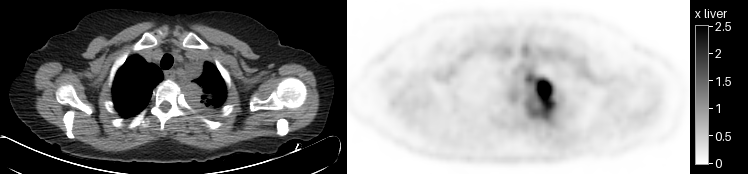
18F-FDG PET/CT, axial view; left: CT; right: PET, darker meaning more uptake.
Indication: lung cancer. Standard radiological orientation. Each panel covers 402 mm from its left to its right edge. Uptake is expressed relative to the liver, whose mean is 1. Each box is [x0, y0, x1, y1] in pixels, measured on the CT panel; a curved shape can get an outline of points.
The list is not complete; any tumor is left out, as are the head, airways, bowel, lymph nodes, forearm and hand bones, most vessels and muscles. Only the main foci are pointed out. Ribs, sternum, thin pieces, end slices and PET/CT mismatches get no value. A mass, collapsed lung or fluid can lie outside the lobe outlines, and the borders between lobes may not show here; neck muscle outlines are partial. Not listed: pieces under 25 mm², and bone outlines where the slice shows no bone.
Chest.
Upper lobe of the left lung at [200, 62, 225, 107]. The upper lobe of the right lung is at [112, 55, 162, 118], about 0.2 x liver. Left paraspinal muscles, [166, 118, 189, 136], about 0.6 x liver. Right paraspinal muscles, [140, 116, 159, 135], about 0.5 x liver. The left clavicle is at [184, 34, 209, 50]. The right clavicle is at [132, 33, 156, 51], about 0.3 x liver. Left humerus, [274, 77, 307, 110], about 0.2 x liver. Right humerus: [56, 83, 71, 92]. Left scapula, [250, 93, 282, 110] and [278, 119, 289, 134], about 0.3 x liver. Right scapula outline 69,86 82,102 92,107 91,113 74,110 72,136 67,135 63,122 71,108 56,97 56,93: about 0.4 x liver. Vertebrae (parts of two levels): [160, 80, 178, 91] and outline 159,89 175,95 176,107 182,113 170,116 165,120 162,128 160,119 152,113 152,109 156,108 166,114 170,111 172,104 164,99 156,105 156,94. Right ribs at [110, 56, 125, 81] and [106, 102, 112, 112] and [131, 109, 147, 126] and [114, 119, 122, 125]. Left ribs at [216, 63, 229, 84] and [178, 95, 188, 108] and [222, 106, 230, 115] and [201, 118, 219, 128].
A focus of increased uptake lies in the chest, left of the midline, next to the upper lobe of the left lung and a left rib, at [179, 75, 208, 118]; peak above the display maximum of 2.5 x liver.